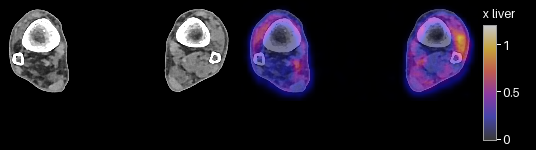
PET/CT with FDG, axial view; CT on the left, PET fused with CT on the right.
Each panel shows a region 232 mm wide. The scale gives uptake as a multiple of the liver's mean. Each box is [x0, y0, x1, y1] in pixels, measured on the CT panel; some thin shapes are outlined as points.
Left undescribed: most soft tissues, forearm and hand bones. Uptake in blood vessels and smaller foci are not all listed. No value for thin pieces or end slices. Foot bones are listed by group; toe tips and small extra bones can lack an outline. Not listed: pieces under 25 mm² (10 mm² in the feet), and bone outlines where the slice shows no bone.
Lower legs.
Left fibula: [210, 51, 221, 62]. Right fibula: [12, 53, 23, 64]. Left tibia [176, 17, 210, 46]: mean uptake 0.1 times the liver's. The right tibia is at [22, 17, 60, 52], mean uptake 0.1 times the liver's.